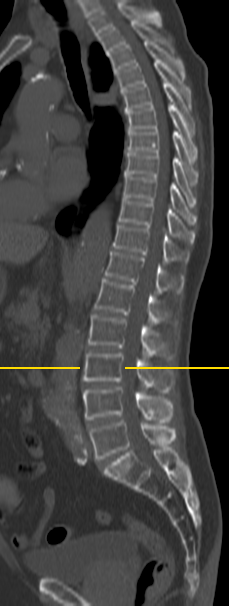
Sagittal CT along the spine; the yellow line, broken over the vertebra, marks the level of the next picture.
The line crosses the L3 vertebral body.
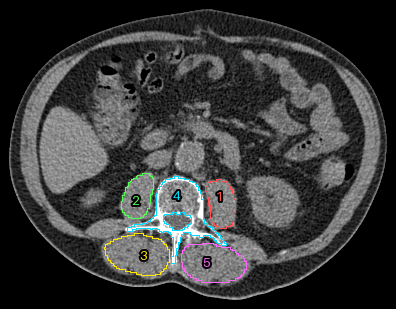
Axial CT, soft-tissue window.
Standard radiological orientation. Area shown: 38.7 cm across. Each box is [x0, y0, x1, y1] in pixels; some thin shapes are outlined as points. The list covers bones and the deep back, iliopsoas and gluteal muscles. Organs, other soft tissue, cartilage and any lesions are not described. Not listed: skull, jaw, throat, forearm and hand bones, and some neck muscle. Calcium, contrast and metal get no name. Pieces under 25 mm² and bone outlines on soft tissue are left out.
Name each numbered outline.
1: left psoas
2: right psoas
3: right deep back muscles
4: L3 vertebra
5: left deep back muscles